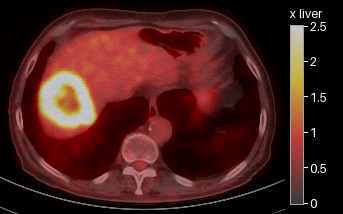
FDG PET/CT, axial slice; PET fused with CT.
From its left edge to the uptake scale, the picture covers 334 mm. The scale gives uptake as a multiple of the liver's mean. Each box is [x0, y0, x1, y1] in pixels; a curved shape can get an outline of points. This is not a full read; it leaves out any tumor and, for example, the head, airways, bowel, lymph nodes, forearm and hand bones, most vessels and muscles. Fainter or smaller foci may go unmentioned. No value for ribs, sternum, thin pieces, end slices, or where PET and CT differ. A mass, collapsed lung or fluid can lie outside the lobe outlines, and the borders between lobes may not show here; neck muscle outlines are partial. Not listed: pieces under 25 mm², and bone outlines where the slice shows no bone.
Level of the lung bases and upper abdomen.
| Structure | Location | Uptake |
|---|---|---|
| liver | [45, 26, 173, 110] | here 0.9 times the whole liver's mean |
| left lower lobe | [158, 86, 259, 177] | mean uptake 0.3 times the liver's |
| right lower lobe | outline 50,42 52,46 45,52 38,82 33,87 36,90 32,94 35,100 30,101 34,107 31,110 35,114 36,126 49,141 68,142 84,136 101,120 110,104 140,97 148,106 145,121 122,137 113,159 98,176 74,177 59,171 46,162 24,130 24,88 41,51 | mean uptake 0.4 times the liver's |
| left upper lobe | [236, 56, 257, 87] | - |
| stomach | [135, 27, 204, 60] and [199, 95, 209, 108] | mean uptake 0.5 times the liver's |
| aorta | [149, 116, 172, 141] | mean uptake 0.7 times the liver's |
| inferior vena cava | [109, 88, 131, 100] | - |
| left deep back muscles | [144, 178, 183, 194] | mean uptake 0.4 times the liver's |
| right deep back muscles | [99, 177, 134, 192] | mean uptake 0.4 times the liver's |
| vertebra | [122, 134, 157, 163] and outline 126,168 131,168 139,173 149,170 155,174 153,176 145,176 139,186 141,192 136,193 137,183 135,177 132,174 124,173 123,171 | mean uptake 0.6 times the liver's |
| right ribs | [25, 57, 36, 75] and [16, 109, 22, 130] and [40, 159, 67, 181] and [94, 173, 109, 182] | - |
| left ribs | [247, 59, 259, 79] and [259, 110, 265, 135] and [222, 162, 245, 180] and [173, 175, 192, 185] | - |
Increased uptake in the lower chest or upper abdomen, right of the midline covers [38, 72, 94, 126] (peak above 2.5 times the liver's mean, the top of the scale).